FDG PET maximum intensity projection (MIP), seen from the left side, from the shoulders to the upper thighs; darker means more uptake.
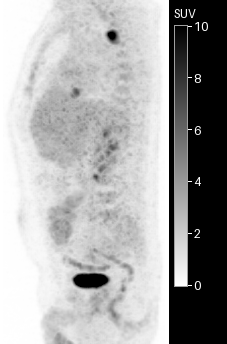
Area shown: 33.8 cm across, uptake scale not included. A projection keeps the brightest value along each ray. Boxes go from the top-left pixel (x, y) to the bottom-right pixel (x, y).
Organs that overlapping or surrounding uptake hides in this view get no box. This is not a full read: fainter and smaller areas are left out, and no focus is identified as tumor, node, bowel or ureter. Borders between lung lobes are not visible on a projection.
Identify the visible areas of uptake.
[{"structure": "heart", "location": "(40, 55) to (104, 105)", "uptake": "SUV up to 6.8 here"}, {"structure": "liver", "location": "(27, 84) to (115, 173)", "uptake": "around SUV 3.0 as projected"}, {"structure": "bladder", "location": "(69, 265) to (111, 294)", "uptake": "peak above the display maximum of SUV 10"}, {"structure": "kidney region", "location": "(85, 118) to (124, 188)", "uptake": "SUV up to 7.6 here"}]
Focal uptake at the level of the chest, at (105, 29) to (121, 44): peak above the display maximum of SUV 10.
Further increased uptake at (107, 298) to (118, 320), (69, 260) to (84, 269) and (97, 265) to (109, 270) (highest among them: SUV up to 5.3 here) lies outside the named organs, though on this projection it may overlap them.